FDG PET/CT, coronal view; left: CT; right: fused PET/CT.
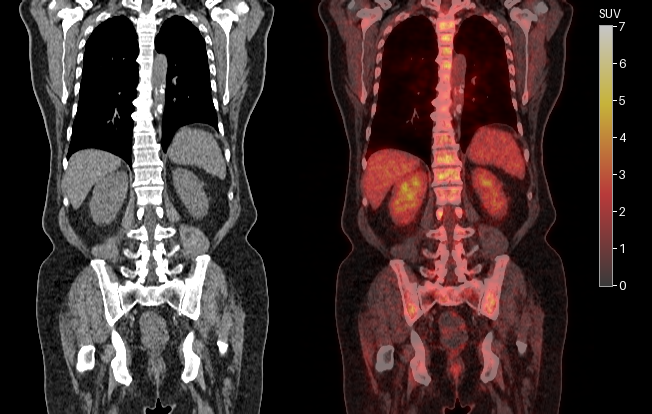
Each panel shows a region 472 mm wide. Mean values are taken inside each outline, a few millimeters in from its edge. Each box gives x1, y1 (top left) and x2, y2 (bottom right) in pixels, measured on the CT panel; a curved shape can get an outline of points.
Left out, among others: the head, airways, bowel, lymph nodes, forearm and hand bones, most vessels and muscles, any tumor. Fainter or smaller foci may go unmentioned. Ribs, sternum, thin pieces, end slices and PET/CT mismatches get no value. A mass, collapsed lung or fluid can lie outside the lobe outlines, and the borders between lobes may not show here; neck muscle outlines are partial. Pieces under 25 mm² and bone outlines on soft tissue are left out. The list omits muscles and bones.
The plane lies in the back part of the trunk.
[{"structure": "left kidney", "location": "x1=172 y1=167 x2=207 y2=216", "uptake": "SUVmean about 2.6"}, {"structure": "right kidney", "location": "x1=89 y1=170 x2=126 y2=222", "uptake": "SUVmean about 3.0"}, {"structure": "liver", "location": "x1=62 y1=148 x2=119 y2=207", "uptake": "SUVmean about 2.5"}, {"structure": "left lower lobe", "location": "x1=155 y1=36 x2=217 y2=151", "uptake": "SUVmean about 0.7"}, {"structure": "right lower lobe", "location": "x1=68 y1=62 x2=137 y2=166", "uptake": "SUVmean about 0.5"}, {"structure": "left upper lobe", "location": "x1=158 y1=17 x2=207 y2=68", "uptake": "SUVmean about 0.5"}, {"structure": "right upper lobe", "location": "x1=80 y1=15 x2=137 y2=91", "uptake": "SUVmean about 0.5"}, {"structure": "spleen", "location": "x1=168 y1=127 x2=225 y2=179", "uptake": "SUVmean about 2.3"}, {"structure": "aorta", "location": "x1=152 y1=54 x2=166 y2=111", "uptake": "SUVmean about 1.6"}]
On PET there is increased uptake at x1=185 y1=182 x2=188 y2=184, in or next to the left kidney (peak SUV 4.0 in this picture). On PET there is increased uptake at x1=103 y1=184 x2=109 y2=190, x1=108 y1=195 x2=112 y2=199 and x1=114 y1=182 x2=118 y2=184, in or next to the right kidney (highest among them: peak SUV 4.8 in this picture).